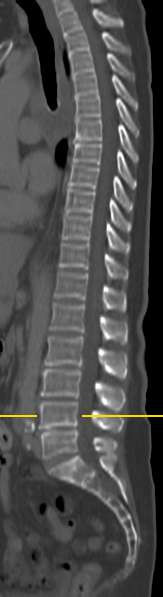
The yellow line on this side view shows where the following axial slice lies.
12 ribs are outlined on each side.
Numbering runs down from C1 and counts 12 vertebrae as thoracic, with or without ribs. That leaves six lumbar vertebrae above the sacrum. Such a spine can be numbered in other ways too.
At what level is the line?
Level: L5.
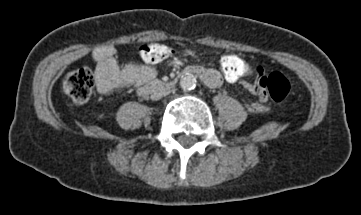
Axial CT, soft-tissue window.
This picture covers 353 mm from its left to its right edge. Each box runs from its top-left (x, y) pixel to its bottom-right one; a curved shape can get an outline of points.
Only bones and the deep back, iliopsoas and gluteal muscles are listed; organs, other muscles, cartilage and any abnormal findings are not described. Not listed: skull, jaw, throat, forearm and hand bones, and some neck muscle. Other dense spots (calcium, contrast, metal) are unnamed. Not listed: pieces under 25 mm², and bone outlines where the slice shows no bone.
Anatomy:
- L5 vertebra: (157, 96) to (220, 178)
- Left deep back muscles: (190, 145) to (256, 186)
- Right deep back muscles: (109, 145) to (179, 186)
- Left psoas: (215, 95) to (243, 129)
- Right psoas: (117, 102) to (151, 127)